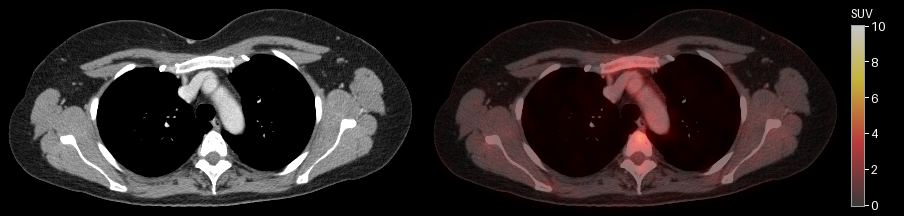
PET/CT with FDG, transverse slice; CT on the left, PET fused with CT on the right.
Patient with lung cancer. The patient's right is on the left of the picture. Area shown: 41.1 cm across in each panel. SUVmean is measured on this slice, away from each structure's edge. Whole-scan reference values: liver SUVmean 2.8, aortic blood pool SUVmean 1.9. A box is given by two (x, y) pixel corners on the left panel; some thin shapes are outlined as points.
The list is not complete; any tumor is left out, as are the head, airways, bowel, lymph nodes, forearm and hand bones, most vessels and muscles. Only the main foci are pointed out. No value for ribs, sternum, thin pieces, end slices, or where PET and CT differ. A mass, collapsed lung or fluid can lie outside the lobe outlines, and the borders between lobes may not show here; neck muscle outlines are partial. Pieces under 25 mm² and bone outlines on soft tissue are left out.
The slice passes through the chest.
Outlined structures:
- Lower lobe of the left lung: (243, 158)-(286, 170)
- Upper lobe of the left lung: (222, 55)-(315, 163); mean SUV 0.4, well below the liver
- Upper lobe of the right lung: (97, 69)-(210, 176); mean SUV 0.4, well below the liver
- Aorta: (216, 95)-(242, 131)
- Left paraspinal muscles: (219, 171)-(244, 188); mean SUV 0.7
- Right paraspinal muscles: (179, 172)-(209, 190); mean SUV 0.7
- Left scapula: outline (344, 119) (354, 120) (354, 126) (342, 132) (333, 149) (313, 165) (307, 180) (299, 182) (298, 178) (333, 146)
- Right scapula: outline (65, 135) (71, 135) (74, 138) (86, 160) (98, 167) (111, 180) (124, 186) (125, 189) (111, 188) (109, 181) (101, 172) (88, 164) (71, 144) (61, 141) (61, 137)
- Sternum: (175, 56)-(233, 73)
- Vertebra: (200, 130)-(225, 156) and outline (199, 161) (205, 161) (210, 166) (215, 166) (220, 161) (230, 163) (229, 168) (222, 171) (216, 178) (213, 190) (210, 177) (196, 166); mean SUV 3.2
- Right ribs: (114, 64)-(133, 77) and (91, 100)-(98, 119) and (99, 144)-(121, 170)
- Left ribs: (274, 50)-(296, 68) and (316, 98)-(321, 120) and (279, 154)-(306, 174)